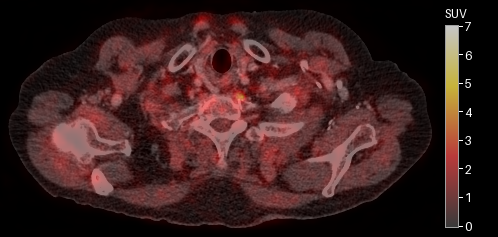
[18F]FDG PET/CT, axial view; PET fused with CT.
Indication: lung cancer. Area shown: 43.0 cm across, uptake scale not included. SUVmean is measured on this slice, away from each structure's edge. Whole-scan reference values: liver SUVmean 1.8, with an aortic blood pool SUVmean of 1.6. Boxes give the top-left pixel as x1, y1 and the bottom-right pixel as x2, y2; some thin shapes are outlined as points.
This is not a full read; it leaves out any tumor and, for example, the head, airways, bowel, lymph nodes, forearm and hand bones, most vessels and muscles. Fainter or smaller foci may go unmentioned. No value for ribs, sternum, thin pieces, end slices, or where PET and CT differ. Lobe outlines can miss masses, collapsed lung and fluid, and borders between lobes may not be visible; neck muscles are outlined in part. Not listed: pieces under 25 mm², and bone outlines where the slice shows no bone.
Lower neck and top of the chest.
[{"structure": "left lobe of the thyroid", "location": "x1=239 y1=58 x2=246 y2=75"}, {"structure": "right lobe of the thyroid", "location": "x1=194 y1=57 x2=209 y2=85"}, {"structure": "left paraspinal muscles", "location": "x1=230 y1=138 x2=258 y2=171", "uptake": "mean SUV 0.9"}, {"structure": "right paraspinal muscles", "location": "x1=185 y1=137 x2=215 y2=168", "uptake": "mean SUV 1.1"}, {"structure": "left clavicle", "location": "x1=244 y1=40 x2=270 y2=62", "uptake": "mean SUV 0.6"}, {"structure": "right clavicle", "location": "x1=168 y1=45 x2=195 y2=71", "uptake": "mean SUV 0.7"}, {"structure": "right humerus", "location": "x1=51 y1=121 x2=84 y2=158", "uptake": "mean SUV 0.9"}, {"structure": "left scapula", "location": "outline 362,123 372,126 375,142 352,155 332,195 324,195 323,190 332,174 331,165 326,161 311,160 346,139", "uptake": "mean SUV 0.9"}, {"structure": "right scapula", "location": "x1=76 y1=119 x2=130 y2=158 and x1=91 y1=167 x2=112 y2=194", "uptake": "mean SUV 1.0"}, {"structure": "vertebrae (parts of two levels)", "location": "outline 218,97 229,98 237,104 240,110 238,119 246,123 227,146 224,166 219,166 218,147 209,136 197,129 182,129 201,117 199,112 207,101 and x1=247 y1=127 x2=263 y2=140", "uptake": "mean SUV 1.4"}, {"structure": "right rib", "location": "x1=162 y1=110 x2=191 y2=129"}, {"structure": "left ribs", "location": "x1=271 y1=93 x2=292 y2=112 and x1=258 y1=122 x2=301 y2=136"}]
Focal uptake in the lower neck, left of the midline, next to the spine, at x1=235 y1=91 x2=244 y2=100: SUV up to 4.0 here.